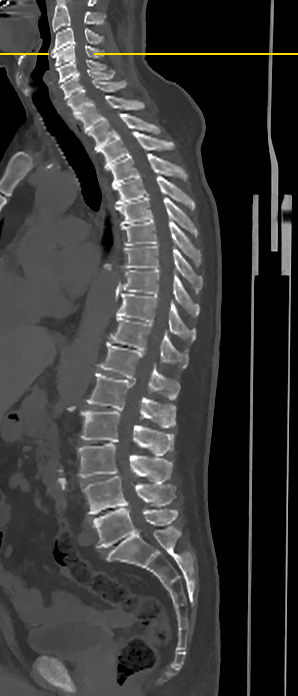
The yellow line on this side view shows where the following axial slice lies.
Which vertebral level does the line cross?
The slice is at C4.
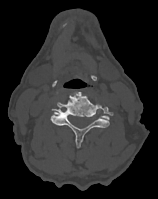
CT, axial slice, bone window.
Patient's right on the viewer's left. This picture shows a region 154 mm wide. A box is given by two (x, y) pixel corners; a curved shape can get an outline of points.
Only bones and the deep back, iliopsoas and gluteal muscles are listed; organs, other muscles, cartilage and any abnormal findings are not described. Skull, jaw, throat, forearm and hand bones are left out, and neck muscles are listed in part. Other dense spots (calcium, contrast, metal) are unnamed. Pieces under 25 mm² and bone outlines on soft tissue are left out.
| Structure | Location |
|---|---|
| C4 vertebra | outline (76, 93) (87, 96) (92, 104) (105, 106) (113, 113) (106, 114) (97, 108) (93, 115) (69, 114) (68, 122) (79, 129) (99, 116) (105, 120) (108, 116) (108, 125) (89, 129) (79, 146) (76, 145) (76, 133) (70, 126) (56, 125) (51, 120) (51, 116) (57, 114) (52, 109) (66, 111) (65, 106) (57, 103) (67, 104) (69, 95) |